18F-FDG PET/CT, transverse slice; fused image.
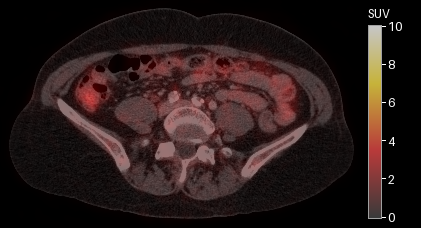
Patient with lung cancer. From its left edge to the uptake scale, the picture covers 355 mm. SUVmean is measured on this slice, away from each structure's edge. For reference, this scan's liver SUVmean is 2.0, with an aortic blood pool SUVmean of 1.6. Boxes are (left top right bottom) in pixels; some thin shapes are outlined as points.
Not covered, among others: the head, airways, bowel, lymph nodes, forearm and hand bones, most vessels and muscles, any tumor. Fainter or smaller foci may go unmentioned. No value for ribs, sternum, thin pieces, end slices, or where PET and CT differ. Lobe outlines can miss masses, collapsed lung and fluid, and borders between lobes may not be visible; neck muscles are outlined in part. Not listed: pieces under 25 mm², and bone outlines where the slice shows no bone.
Lower abdomen, at the iliac crests.
Structures:
Left common iliac artery: (191 96 203 104) and (210 102 215 109)
Right common iliac artery: (168 91 179 101)
Left common iliac vein: (174 99 189 106)
Right common iliac vein: (159 101 172 115)
Left deep back muscles: (188 167 238 198); SUVmean about 0.5
Right deep back muscles: (130 158 175 194); SUVmean about 0.5
Right gluteus medius: (82 130 99 144)
Left psoas: (216 104 250 135); SUVmean about 0.8
Right psoas: (116 98 155 130); SUVmean about 0.8
Left ilium: outline 304,125 306,129 300,137 277,150 250,177 242,174 254,153; SUVmean about 1.2
Right ilium: outline 57,99 69,105 88,124 116,139 126,153 129,166 120,170 108,148 89,130 67,117 60,110; SUVmean about 1.1
Vertebrae (parts of two levels): (164 107 213 133) and (156 142 173 158) and (197 147 213 163) and (224 148 230 155) and (162 150 172 157) and (199 154 206 161) and (182 159 187 167); SUVmean about 1.2